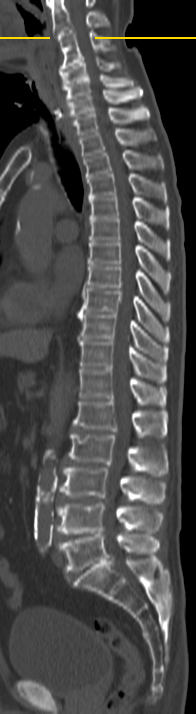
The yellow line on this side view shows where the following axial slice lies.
The slice is at C3.
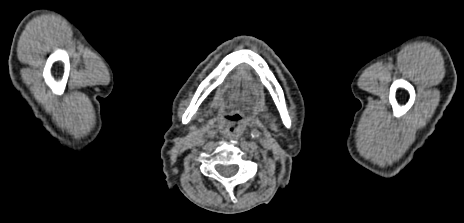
CT, axial slice, soft-tissue window.
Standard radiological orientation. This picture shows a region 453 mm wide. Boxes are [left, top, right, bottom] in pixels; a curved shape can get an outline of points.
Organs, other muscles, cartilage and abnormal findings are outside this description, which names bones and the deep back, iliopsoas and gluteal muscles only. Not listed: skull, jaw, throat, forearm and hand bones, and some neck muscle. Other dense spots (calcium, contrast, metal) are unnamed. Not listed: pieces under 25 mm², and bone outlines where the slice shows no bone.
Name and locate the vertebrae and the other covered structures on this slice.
| Structure | Location |
|---|---|
| C3 vertebra | outline 224,143 243,152 240,157 244,162 256,165 252,176 233,186 235,199 231,199 230,192 218,179 202,173 202,162 197,159 201,154 212,154 |
| left humerus | [390, 79, 414, 117] |
| right humerus | [44, 49, 69, 95] |